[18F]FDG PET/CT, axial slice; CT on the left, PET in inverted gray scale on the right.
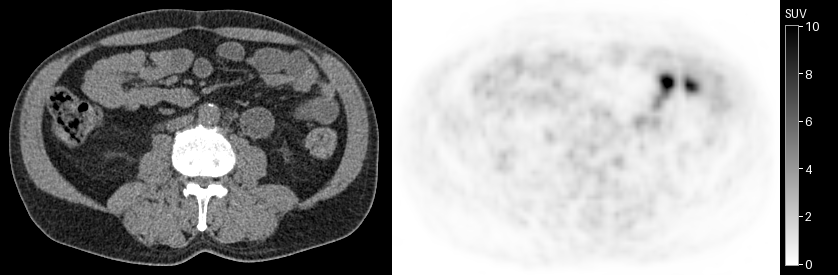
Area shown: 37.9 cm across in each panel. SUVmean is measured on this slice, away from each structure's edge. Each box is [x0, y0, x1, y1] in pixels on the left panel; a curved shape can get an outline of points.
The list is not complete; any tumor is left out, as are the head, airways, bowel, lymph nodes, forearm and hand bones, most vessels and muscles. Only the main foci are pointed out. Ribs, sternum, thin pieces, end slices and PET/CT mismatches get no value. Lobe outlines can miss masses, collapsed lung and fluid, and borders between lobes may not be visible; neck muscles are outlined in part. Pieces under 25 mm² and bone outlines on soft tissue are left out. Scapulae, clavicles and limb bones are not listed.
The slice passes through the abdomen.
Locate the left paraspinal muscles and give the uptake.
At [211, 194, 273, 241]; mean SUV 1.0.
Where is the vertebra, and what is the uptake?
At [172, 127, 234, 176] and outline 188,185 197,185 203,190 217,185 222,190 222,195 211,195 208,199 203,230 197,227 200,215 197,196 194,193 184,195; mean SUV 1.6.
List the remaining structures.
Aorta: [198, 104, 219, 123]; mean SUV 1.9
Right psoas muscle: [140, 137, 170, 184]; mean SUV 0.8
IVC: [171, 119, 185, 127]
Right paraspinal muscles: [128, 197, 196, 244]; mean SUV 0.7
Left psoas muscle: [237, 139, 265, 183]; mean SUV 0.7
There is also increased uptake at [263, 73, 283, 106] and [291, 75, 307, 93] (brightest of these: peak above the display maximum of SUV 10), outside the named organs.